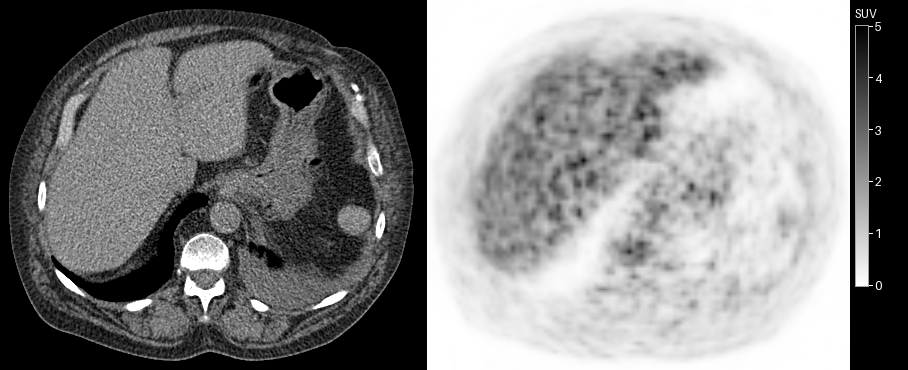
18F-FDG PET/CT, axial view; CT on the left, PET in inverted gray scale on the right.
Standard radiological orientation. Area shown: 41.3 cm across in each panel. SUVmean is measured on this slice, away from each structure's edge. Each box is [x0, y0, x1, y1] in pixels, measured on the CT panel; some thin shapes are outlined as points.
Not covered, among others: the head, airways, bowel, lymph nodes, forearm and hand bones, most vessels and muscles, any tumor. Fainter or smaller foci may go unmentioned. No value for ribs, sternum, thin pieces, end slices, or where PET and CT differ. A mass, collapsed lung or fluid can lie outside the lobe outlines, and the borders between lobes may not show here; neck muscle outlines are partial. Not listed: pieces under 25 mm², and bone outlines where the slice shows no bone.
Lower chest and upper abdomen.
Structures:
- Liver: [47, 41, 274, 271]; SUVmean 2.2
- Right lower lobe: outline 198,195 203,195 206,202 187,211 174,226 170,276 145,296 101,299 77,285 55,265 54,260 90,284 106,283 139,271 158,253 164,229 175,212; SUVmean 0.2, well below the liver
- Stomach: [229, 63, 328, 217]; SUVmean 1.1, below the liver
- Aorta: [209, 203, 240, 233]; SUVmean 2.0, similar to the liver
- Inferior vena cava: [164, 177, 186, 194]; SUVmean 2.0, similar to the liver
- Left deep back muscles: [211, 297, 276, 339]; SUVmean 0.8
- Right deep back muscles: [129, 294, 197, 336]; SUVmean 0.8
- Vertebrae (parts of two levels): [181, 234, 226, 268] and [184, 280, 193, 291] and [217, 281, 223, 290] and [189, 286, 222, 310]; SUVmean 2.3
- Right ribs: [38, 183, 45, 210] and [57, 271, 83, 296] and [127, 300, 151, 310]
- Left ribs: [369, 149, 380, 176] and [377, 214, 383, 239] and [312, 292, 343, 308] and [251, 300, 266, 310]